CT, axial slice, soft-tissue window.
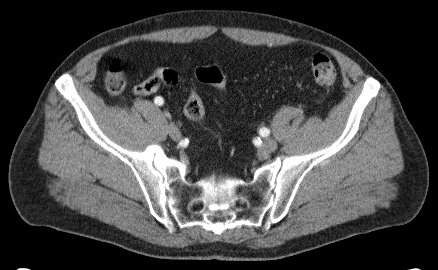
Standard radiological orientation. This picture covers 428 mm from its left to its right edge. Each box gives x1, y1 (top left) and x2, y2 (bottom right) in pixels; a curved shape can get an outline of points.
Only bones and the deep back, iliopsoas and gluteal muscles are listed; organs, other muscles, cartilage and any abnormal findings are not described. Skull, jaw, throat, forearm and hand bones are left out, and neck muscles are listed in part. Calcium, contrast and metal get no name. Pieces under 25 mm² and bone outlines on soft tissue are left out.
Pelvic level.
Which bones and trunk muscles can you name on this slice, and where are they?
[{"structure": "left ilium", "location": "outline 370,77 379,83 378,92 364,106 352,138 304,174 287,212 278,221 269,222 268,227 273,196 276,196 277,174 283,160 312,153 332,143 345,129 359,104 363,83"}, {"structure": "right ilium", "location": "outline 63,74 71,77 76,92 109,137 134,151 155,146 152,165 164,183 165,215 170,222 167,226 149,210 148,200 131,166 88,135 76,108 57,89 56,80"}, {"structure": "sacrum", "location": "x1=154 y1=153 x2=279 y2=233"}, {"structure": "left deep back muscles", "location": "x1=229 y1=230 x2=252 y2=242"}, {"structure": "right deep back muscles", "location": "x1=182 y1=227 x2=212 y2=241"}, {"structure": "left gluteus maximus", "location": "outline 379,186 390,188 392,198 370,212 331,222 284,241 269,239 303,206"}, {"structure": "right gluteus maximus", "location": "outline 52,180 95,186 135,203 173,237 173,242 151,241 65,204 49,190 48,183"}, {"structure": "left gluteus medius", "location": "outline 380,105 387,106 392,117 398,154 396,169 378,178 334,185 304,201 297,201 300,186 311,174 359,142"}, {"structure": "right gluteus medius", "location": "x1=40 y1=116 x2=136 y2=193"}, {"structure": "left gluteus minimus", "location": "x1=360 y1=103 x2=373 y2=129"}, {"structure": "right gluteus minimus", "location": "outline 59,99 70,106 82,130 102,150 94,149 74,133 60,107"}, {"structure": "left iliopsoas", "location": "x1=271 y1=85 x2=361 y2=153"}, {"structure": "right iliopsoas", "location": "x1=83 y1=93 x2=165 y2=147"}]